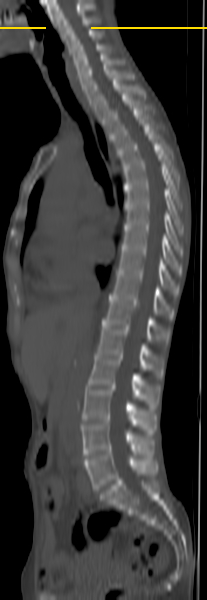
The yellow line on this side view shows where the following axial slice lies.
The line runs through the body of C3.
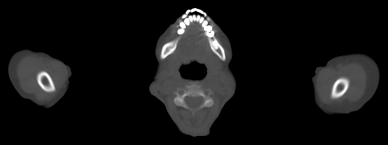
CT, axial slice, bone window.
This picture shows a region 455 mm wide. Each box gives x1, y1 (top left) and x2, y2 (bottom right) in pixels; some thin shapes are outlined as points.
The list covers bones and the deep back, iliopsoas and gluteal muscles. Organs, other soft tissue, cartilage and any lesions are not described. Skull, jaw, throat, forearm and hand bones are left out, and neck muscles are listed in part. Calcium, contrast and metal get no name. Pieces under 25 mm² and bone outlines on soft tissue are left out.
[{"structure": "C3 vertebra", "location": "x1=174 y1=85 x2=213 y2=108"}, {"structure": "left humerus", "location": "x1=331 y1=77 x2=349 y2=98"}, {"structure": "right humerus", "location": "x1=37 y1=71 x2=54 y2=92"}]